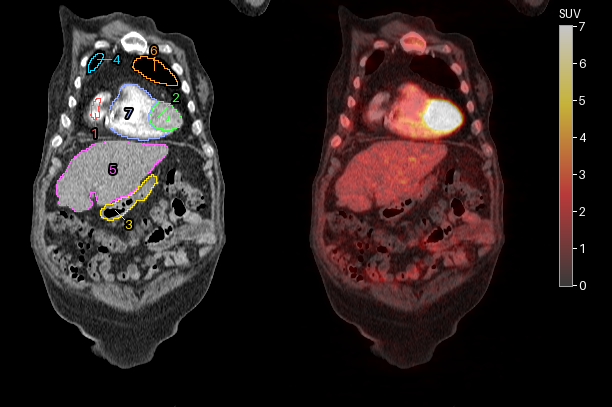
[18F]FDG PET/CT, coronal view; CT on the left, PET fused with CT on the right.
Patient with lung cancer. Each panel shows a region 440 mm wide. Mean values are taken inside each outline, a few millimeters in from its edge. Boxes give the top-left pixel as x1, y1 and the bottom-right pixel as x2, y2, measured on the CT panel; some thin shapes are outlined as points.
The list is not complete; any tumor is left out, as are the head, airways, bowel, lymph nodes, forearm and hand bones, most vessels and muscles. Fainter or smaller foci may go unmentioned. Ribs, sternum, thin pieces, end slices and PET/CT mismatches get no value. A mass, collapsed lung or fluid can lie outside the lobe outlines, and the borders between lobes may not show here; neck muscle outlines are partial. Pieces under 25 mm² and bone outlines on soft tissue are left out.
The plane lies in the front part of the trunk.
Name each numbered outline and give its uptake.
1: right atrium
2: heart muscle, above the display maximum of SUV 7
3: stomach with its contents
4: upper lobe of the right lung
5: liver
6: upper lobe of the left lung, mean SUV 0.4, well below the liver
7: right ventricle, mean SUV 2.8, above the liver
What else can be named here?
Sternum: x1=121 y1=32 x2=147 y2=53
Right ribs: x1=95 y1=41 x2=102 y2=48 and x1=81 y1=58 x2=87 y2=67 and x1=74 y1=79 x2=79 y2=87 and x1=69 y1=98 x2=75 y2=106 and x1=62 y1=114 x2=69 y2=127 and x1=52 y1=137 x2=61 y2=145
Left ribs: x1=166 y1=45 x2=169 y2=52 and x1=171 y1=64 x2=181 y2=74 and x1=182 y1=83 x2=188 y2=93 and x1=187 y1=101 x2=193 y2=112 and x1=193 y1=120 x2=200 y2=132